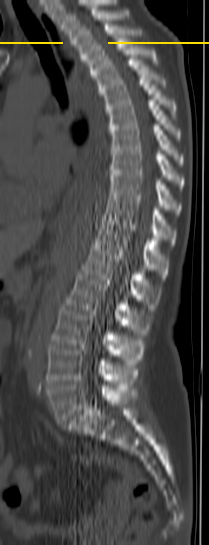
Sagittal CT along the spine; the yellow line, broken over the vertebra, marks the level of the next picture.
The line runs through the body of T3.
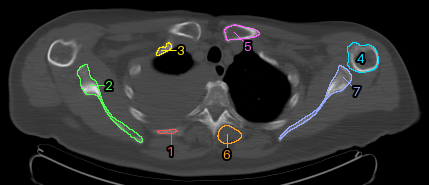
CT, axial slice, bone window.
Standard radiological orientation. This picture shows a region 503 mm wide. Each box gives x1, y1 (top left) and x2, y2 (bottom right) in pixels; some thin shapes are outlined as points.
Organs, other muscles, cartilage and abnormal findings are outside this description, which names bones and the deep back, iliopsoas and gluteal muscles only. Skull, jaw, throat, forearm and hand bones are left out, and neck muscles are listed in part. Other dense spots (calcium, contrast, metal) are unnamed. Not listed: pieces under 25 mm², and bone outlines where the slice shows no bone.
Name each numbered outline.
1: right 5th rib
2: right scapula
3: right 1st rib
4: left humerus
5: left clavicle
6: left deep back muscles
7: left scapula
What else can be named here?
Part of T2: x1=207 y1=81 x2=224 y2=86
T3 vertebra: x1=203 y1=85 x2=228 y2=106 and x1=212 y1=126 x2=215 y2=132
Part of T4: x1=190 y1=109 x2=241 y2=128
Left 1st rib: x1=259 y1=53 x2=277 y2=65
Left 2nd rib: x1=288 y1=75 x2=297 y2=86
Left 3rd rib: x1=289 y1=94 x2=297 y2=107
Left 4th rib: x1=263 y1=120 x2=284 y2=129 and x1=230 y1=108 x2=243 y2=122
Right 2nd rib: x1=130 y1=66 x2=139 y2=76
Right 3rd rib: x1=125 y1=86 x2=133 y2=98
Right 4th rib: x1=130 y1=108 x2=145 y2=122 and x1=187 y1=106 x2=199 y2=116
Right clavicle: x1=168 y1=22 x2=201 y2=39
Right humerus: x1=47 y1=38 x2=81 y2=67
Right deep back muscles: x1=184 y1=123 x2=209 y2=146